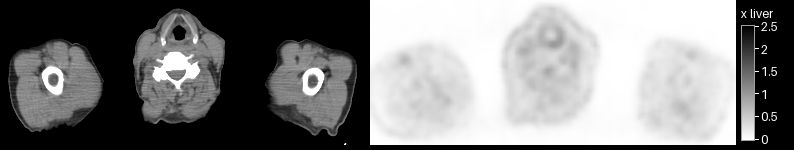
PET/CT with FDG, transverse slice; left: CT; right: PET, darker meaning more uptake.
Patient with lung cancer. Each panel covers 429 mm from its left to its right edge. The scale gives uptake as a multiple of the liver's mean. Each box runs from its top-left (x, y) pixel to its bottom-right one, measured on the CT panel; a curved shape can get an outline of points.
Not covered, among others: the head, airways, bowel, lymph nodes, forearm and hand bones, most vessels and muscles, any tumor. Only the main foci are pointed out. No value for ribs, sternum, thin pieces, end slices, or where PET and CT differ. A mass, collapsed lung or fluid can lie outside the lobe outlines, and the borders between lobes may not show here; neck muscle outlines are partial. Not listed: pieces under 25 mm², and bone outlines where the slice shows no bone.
The slice passes through the middle of the neck.
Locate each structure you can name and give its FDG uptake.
Left humerus (303, 67) to (323, 94): about 0.3 x liver. Right humerus, (42, 66) to (62, 93), about 0.4 x liver. The cervical vertebrae (parts of two levels) are at (169, 53) to (176, 57) and (153, 53) to (198, 88).